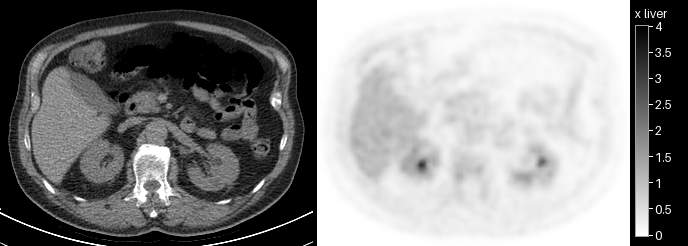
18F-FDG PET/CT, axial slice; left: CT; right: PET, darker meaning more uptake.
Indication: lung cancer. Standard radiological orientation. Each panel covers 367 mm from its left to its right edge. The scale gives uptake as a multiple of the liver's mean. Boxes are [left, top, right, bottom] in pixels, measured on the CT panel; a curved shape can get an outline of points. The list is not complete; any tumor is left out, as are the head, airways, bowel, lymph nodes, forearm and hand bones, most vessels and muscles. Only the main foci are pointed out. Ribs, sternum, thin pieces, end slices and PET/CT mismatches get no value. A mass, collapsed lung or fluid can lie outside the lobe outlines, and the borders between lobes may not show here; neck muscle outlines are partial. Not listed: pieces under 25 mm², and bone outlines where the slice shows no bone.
Abdominal level.
| Structure | Location | Uptake |
|---|---|---|
| gallbladder | [70, 73, 108, 109] | mean uptake 0.5 times the liver's |
| left kidney | [188, 144, 238, 190] | mean uptake 1.1 times the liver's |
| right kidney | [81, 140, 123, 182] | mean uptake 1.3 times the liver's |
| liver | [31, 67, 109, 182] | here 1.0 times the whole liver's mean |
| pancreas | [134, 91, 159, 112] | mean uptake 0.7 times the liver's |
| aorta | [145, 121, 167, 141] | mean uptake 0.7 times the liver's |
| inferior vena cava | [125, 117, 141, 126] | - |
| left deep back muscles | [162, 198, 218, 224] | mean uptake 0.3 times the liver's |
| right deep back muscles | [78, 202, 147, 225] | mean uptake 0.3 times the liver's |
| left psoas | [172, 165, 175, 177] | - |
| right psoas | [128, 174, 130, 183] | - |
| vertebrae (parts of two levels) | [125, 148, 177, 206] and [150, 211, 155, 216] | mean uptake 0.8 times the liver's |
| right ribs | [24, 136, 29, 149] and [44, 181, 53, 193] and [73, 195, 85, 201] | - |
| left ribs | [280, 138, 286, 149] and [253, 181, 263, 191] and [217, 200, 230, 204] | - |
On PET there is increased uptake at [222, 159, 227, 165], in or next to the left kidney (peak uptake 2.5 times the liver's mean). Increased uptake in or close to the right kidney lies at [100, 160, 108, 170]; peak uptake 3.2 times the liver's mean.